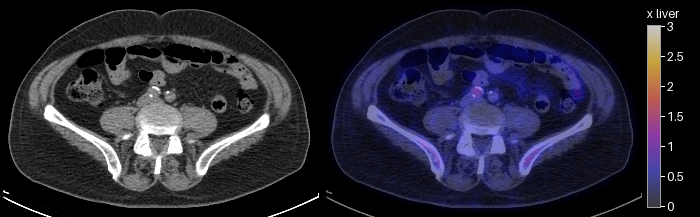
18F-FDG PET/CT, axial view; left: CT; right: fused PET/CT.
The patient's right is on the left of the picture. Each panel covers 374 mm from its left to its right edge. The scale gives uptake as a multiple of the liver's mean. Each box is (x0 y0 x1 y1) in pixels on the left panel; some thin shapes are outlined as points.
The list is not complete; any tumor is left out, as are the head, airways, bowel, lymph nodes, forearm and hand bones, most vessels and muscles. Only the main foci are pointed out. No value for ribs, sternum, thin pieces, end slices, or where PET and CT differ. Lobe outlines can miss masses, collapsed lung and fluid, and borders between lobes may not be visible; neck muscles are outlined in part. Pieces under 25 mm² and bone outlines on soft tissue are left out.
Level of the iliac crests.
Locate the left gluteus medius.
Outline 256,133 260,133 262,138 255,146 219,163 212,162 227,147.
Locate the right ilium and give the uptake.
Outline 48,105 73,126 110,146 120,166 116,179 97,146 71,129 45,117 45,108; mean uptake 0.6 times the liver's.
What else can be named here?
Left common iliac vein: (151 98 161 103)
Right deep back muscles: (122 153 152 189); mean uptake 0.3 times the liver's
Left deep back muscles: (164 158 195 189); mean uptake 0.3 times the liver's
Left ilium: outline 264,115 268,116 265,127 221,149 211,159 205,172 198,174 196,164 208,148 246,130; mean uptake 0.8 times the liver's
Right gluteus medius: outline 54,126 65,128 95,146 103,156 103,163 59,135 53,129; mean uptake 0.3 times the liver's
Right psoas: (101 107 132 134); mean uptake 0.4 times the liver's
Left common iliac artery: (165 91 174 101)
Left psoas: (183 107 214 135); mean uptake 0.4 times the liver's
Vertebrae (parts of two levels): (134 123 182 152) and (123 134 130 138) and (139 145 149 155) and (168 145 177 153) and (154 158 160 173)
Right common iliac vein: (137 95 150 106)
Right common iliac artery: (146 86 159 97)